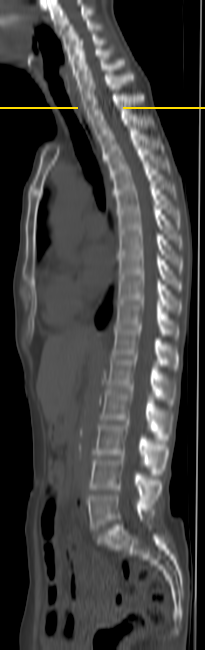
The yellow line on this side view shows where the following axial slice lies.
The line runs through the body of T1.
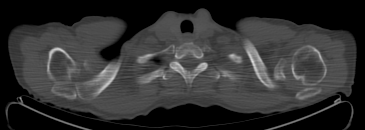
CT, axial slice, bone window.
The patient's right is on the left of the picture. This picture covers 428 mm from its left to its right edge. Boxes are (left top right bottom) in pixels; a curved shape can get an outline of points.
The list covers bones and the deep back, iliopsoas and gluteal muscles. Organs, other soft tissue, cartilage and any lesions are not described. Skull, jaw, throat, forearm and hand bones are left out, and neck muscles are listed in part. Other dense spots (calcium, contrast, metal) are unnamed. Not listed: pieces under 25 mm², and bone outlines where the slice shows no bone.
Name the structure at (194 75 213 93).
Left deep back muscles.
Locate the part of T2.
At (209 69 219 79) and (163 70 172 78) and (171 62 180 65).
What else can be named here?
Right 2nd rib: (141 67 165 82)
Left 1st rib: (228 54 240 62)
Right scapula: (52 84 76 98)
Right clavicle: (76 65 117 97)
Left humerus: (291 45 326 85)
Left 2nd rib: (217 68 234 79)
Right humerus: (47 46 75 85)
Right deep back muscles: (163 76 183 92)
T1 vertebra: (175 43 202 58) and outline 170,63 175,66 181,66 187,71 191,71 199,65 206,64 206,67 188,85 180,73 173,71
Right 1st rib: (137 54 155 63)
Left scapula: (297 86 319 98) and (273 61 285 81)
Left clavicle: outline 247,42 268,73 279,83 278,87 270,89 257,77 246,49